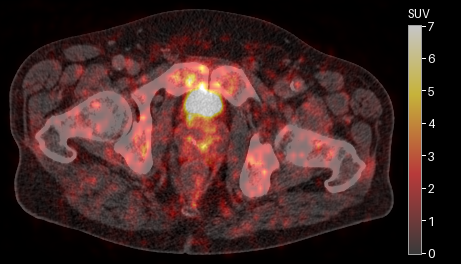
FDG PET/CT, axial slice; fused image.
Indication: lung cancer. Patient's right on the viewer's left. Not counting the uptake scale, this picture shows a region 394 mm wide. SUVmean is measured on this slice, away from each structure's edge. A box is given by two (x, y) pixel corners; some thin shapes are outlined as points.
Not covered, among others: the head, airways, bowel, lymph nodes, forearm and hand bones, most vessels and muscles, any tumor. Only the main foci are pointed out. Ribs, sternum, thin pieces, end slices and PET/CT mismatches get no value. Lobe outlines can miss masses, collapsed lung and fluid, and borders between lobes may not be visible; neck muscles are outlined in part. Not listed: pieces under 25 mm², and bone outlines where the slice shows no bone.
Pelvic level.
[{"structure": "urinary bladder", "location": "(184, 94)-(221, 115)", "uptake": "peak over SUV 7, where the scale ends"}, {"structure": "left iliac or femoral artery", "location": "(290, 79)-(304, 92)"}, {"structure": "right iliac or femoral artery", "location": "(113, 56)-(124, 68)"}, {"structure": "left iliac or femoral vein", "location": "(274, 80)-(290, 96)", "uptake": "SUVmean about 0.8"}, {"structure": "right iliac or femoral vein", "location": "(125, 60)-(140, 73)"}, {"structure": "left gluteus maximus", "location": "(207, 194)-(349, 236)", "uptake": "SUVmean about 0.5"}, {"structure": "right gluteus maximus", "location": "(54, 165)-(166, 230)", "uptake": "SUVmean about 0.6"}, {"structure": "left iliopsoas", "location": "(299, 97)-(334, 132)", "uptake": "SUVmean about 1.2"}, {"structure": "right iliopsoas", "location": "(81, 65)-(109, 88)", "uptake": "SUVmean about 0.8"}, {"structure": "left hip bone", "location": "(240, 136)-(279, 196) and (211, 65)-(257, 106)", "uptake": "SUVmean about 2.0"}, {"structure": "right hip bone", "location": "outline (180, 62) (198, 62) (207, 67) (205, 89) (174, 95) (162, 87) (153, 95) (148, 104) (151, 164) (145, 172) (129, 169) (125, 159) (114, 150) (114, 144) (140, 120) (139, 107) (131, 95)", "uptake": "SUVmean about 1.9 away from the foci"}, {"structure": "coccyx or lowest sacrum", "location": "(182, 207)-(193, 215)"}, {"structure": "left femur", "location": "(274, 123)-(365, 192)", "uptake": "SUVmean about 1.0"}, {"structure": "right femur", "location": "(36, 91)-(131, 162)", "uptake": "SUVmean about 0.8"}]
A focus of increased uptake lies over the right hip bone, at (185, 74)-(194, 86); peak SUV 6.7 in this picture. There is a focus of increased uptake over the right hip bone (peak SUV 5.1 in this picture), at (199, 66)-(204, 71).
There is also increased uptake at (199, 140)-(210, 149) (peak SUV 5.0 in this picture), outside the named organs.